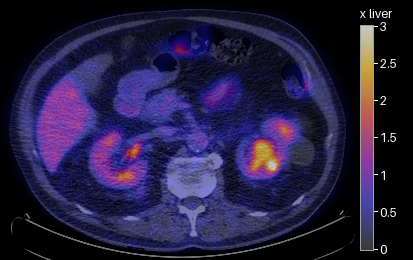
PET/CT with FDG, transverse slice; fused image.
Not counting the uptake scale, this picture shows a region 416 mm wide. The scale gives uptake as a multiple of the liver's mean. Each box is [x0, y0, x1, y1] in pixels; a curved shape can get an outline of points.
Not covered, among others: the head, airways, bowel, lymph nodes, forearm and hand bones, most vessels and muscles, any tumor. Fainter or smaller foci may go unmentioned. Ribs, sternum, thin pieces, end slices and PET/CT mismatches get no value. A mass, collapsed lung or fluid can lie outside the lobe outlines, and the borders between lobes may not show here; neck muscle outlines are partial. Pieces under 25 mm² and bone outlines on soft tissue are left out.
Abdomen.
The left kidney is at [234, 119, 296, 178], mean uptake 1.5 times the liver's. The right kidney is at [88, 133, 146, 188], mean uptake 1.2 times the liver's. The liver is at [37, 53, 112, 170] and [123, 38, 131, 46], mean uptake on this slice 1.1 times the whole liver's mean. The pancreas is at [142, 88, 185, 121], mean uptake 0.7 times the liver's. Stomach [118, 51, 180, 93]: mean uptake 0.5 times the liver's. Aorta [187, 131, 206, 151]: mean uptake 0.8 times the liver's. Inferior vena cava: [152, 126, 173, 136]. Portal and splenic vein: [178, 102, 190, 107]. Left deep back muscles, [199, 209, 256, 239], mean uptake 0.3 times the liver's. Right deep back muscles [127, 215, 188, 239]: mean uptake 0.3 times the liver's. Left psoas: [215, 189, 221, 197]. The right psoas is at [162, 187, 171, 201]. Vertebrae (parts of two levels): [182, 158, 201, 161] and [168, 175, 214, 197] and outline 180,207 184,207 191,211 198,207 203,207 203,210 195,216 195,235 190,234 190,219 186,213 180,211. Right ribs at [77, 205, 90, 213] and [123, 216, 137, 219]. The left ribs are at [293, 196, 303, 204] and [250, 212, 266, 215].
Increased uptake in or close to the left kidney lies at [253, 142, 277, 170]; peak over 3 x liver, where the scale ends. On PET there is increased uptake at [120, 174, 129, 176] and [131, 150, 136, 154], in or next to the right kidney (highest among them: peak uptake 2.2 times the liver's mean).